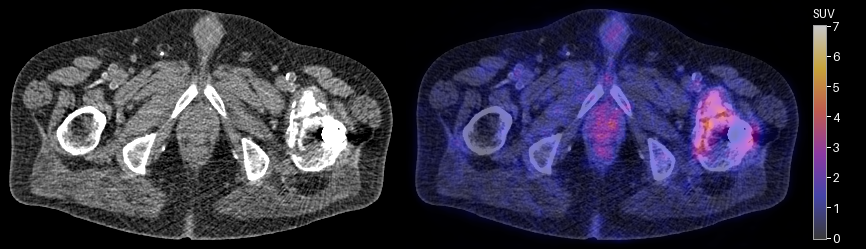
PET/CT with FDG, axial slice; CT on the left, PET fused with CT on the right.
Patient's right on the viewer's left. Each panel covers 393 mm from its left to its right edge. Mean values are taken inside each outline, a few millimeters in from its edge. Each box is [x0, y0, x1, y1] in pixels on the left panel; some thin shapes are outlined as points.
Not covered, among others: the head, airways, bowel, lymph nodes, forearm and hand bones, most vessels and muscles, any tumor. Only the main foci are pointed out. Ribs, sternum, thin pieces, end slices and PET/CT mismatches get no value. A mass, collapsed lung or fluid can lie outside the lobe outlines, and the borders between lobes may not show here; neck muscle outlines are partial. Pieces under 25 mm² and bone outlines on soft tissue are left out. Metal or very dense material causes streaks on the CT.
Pelvic level.
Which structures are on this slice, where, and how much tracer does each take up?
[{"structure": "left gluteus maximus", "location": "[218, 177, 351, 218]", "uptake": "SUVmean about 0.7"}, {"structure": "right gluteus maximus", "location": "[38, 159, 163, 215]", "uptake": "SUVmean about 0.7"}, {"structure": "right iliopsoas", "location": "[86, 89, 102, 105]", "uptake": "SUVmean about 0.8"}, {"structure": "left ischium", "location": "[241, 139, 268, 182]", "uptake": "SUVmean about 1.4"}, {"structure": "left pubic bone", "location": "[204, 83, 226, 119]"}, {"structure": "right ischium", "location": "[123, 134, 156, 173]", "uptake": "SUVmean about 1.0"}, {"structure": "right pubic bone", "location": "outline 190,85 196,85 197,93 174,118 170,118 181,95"}, {"structure": "left femur", "location": "[288, 109, 346, 171]", "uptake": "SUVmean about 2.1"}, {"structure": "right femur", "location": "[56, 106, 106, 154]", "uptake": "SUVmean about 0.6"}]